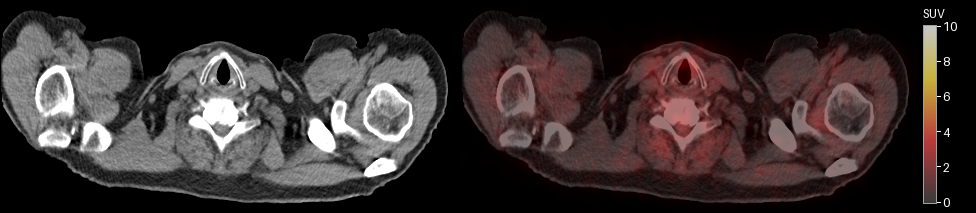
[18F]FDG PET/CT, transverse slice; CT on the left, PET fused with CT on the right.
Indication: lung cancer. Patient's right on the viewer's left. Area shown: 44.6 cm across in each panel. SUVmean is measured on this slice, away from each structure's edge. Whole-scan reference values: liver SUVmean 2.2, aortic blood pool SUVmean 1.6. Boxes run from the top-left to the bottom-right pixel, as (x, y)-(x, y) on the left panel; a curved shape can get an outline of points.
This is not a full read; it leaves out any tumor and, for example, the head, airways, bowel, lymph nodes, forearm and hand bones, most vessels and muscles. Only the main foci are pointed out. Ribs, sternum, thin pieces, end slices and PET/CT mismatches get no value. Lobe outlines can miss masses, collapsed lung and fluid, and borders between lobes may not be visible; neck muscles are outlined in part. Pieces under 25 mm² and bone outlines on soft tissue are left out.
Level of the lower cervical spine.
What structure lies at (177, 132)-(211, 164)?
Right paraspinal muscles (part), mean SUV 1.6.
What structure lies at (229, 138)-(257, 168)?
Left paraspinal muscles (part), mean SUV 1.6.
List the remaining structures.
Left clavicle: (309, 118)-(337, 152); mean SUV 0.6
Right clavicle: (82, 123)-(112, 150); mean SUV 0.5
Right scapula: (39, 121)-(74, 147); mean SUV 0.4
Right humerus: (35, 65)-(74, 119); mean SUV 0.8
Cervical vertebrae (parts of two levels): (192, 98)-(237, 124) and (240, 103)-(247, 114) and outline (194, 115) (199, 115) (197, 120) (201, 123) (203, 120) (213, 133) (221, 138) (228, 135) (237, 123) (242, 122) (241, 124) (245, 125) (248, 120) (257, 118) (259, 124) (235, 134) (220, 148) (207, 128) (197, 127) (189, 122); mean SUV 1.8
Left humerus: (363, 82)-(412, 141); mean SUV 0.6
Left scapula: (332, 102)-(365, 140) and (365, 158)-(395, 176); mean SUV 0.6